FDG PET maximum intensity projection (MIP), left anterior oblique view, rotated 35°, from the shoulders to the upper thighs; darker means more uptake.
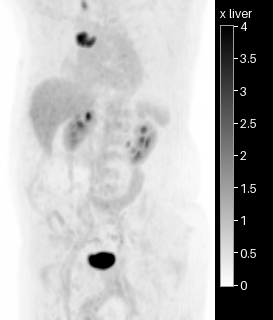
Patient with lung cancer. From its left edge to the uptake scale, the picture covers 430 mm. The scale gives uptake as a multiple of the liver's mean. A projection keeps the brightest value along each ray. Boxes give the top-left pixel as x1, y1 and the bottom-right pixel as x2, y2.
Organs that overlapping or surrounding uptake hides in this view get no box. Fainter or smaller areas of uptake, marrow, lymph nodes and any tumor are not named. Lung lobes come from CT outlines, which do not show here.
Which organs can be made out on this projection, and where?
The liver is at x1=26 y1=77 x2=105 y2=155, projected value about 1.1 x the liver's mean. Spleen, x1=128 y1=98 x2=170 y2=130, projected value about 0.7 x the liver's mean. Right kidney, x1=61 y1=107 x2=99 y2=153, peak uptake 3.7 times the liver's mean. The left kidney is at x1=121 y1=119 x2=159 y2=168, peak uptake 2.5 times the liver's mean. Urinary bladder x1=85 y1=249 x2=117 y2=273: peak above 4 times the liver's mean, the top of the scale.
A focus of increased uptake lies in the right lung field, in or next to the right lower lobe, at x1=74 y1=32 x2=97 y2=48; peak above 4 times the liver's mean, the top of the scale. Focal uptake in the lower neck, right of the midline, at x1=81 y1=2 x2=88 y2=10: peak uptake 2.0 times the liver's mean.